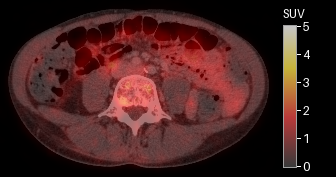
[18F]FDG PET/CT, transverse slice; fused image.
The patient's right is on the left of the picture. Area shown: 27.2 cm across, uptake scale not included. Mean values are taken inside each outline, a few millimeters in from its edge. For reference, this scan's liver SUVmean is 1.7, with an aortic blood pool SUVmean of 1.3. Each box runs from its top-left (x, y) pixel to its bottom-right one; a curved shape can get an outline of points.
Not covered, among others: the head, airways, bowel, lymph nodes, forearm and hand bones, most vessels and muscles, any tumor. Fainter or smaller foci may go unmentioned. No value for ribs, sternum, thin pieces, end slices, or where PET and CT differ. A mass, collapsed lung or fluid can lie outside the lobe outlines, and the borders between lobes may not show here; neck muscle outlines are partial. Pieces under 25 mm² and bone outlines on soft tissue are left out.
Abdomen.
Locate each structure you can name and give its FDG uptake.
Left common iliac artery: (147, 65) to (157, 74). Right common iliac artery: (132, 58) to (141, 66). Left common iliac vein: (132, 67) to (144, 74). Left deep back muscles, (139, 125) to (198, 160), SUVmean 0.6. Right deep back muscles (69, 121) to (131, 157): SUVmean 0.6. Left psoas, (164, 76) to (188, 112), SUVmean 0.6. Right psoas, (82, 68) to (109, 109), SUVmean 0.7. Vertebra (99, 75) to (171, 135): SUVmean 1.8.